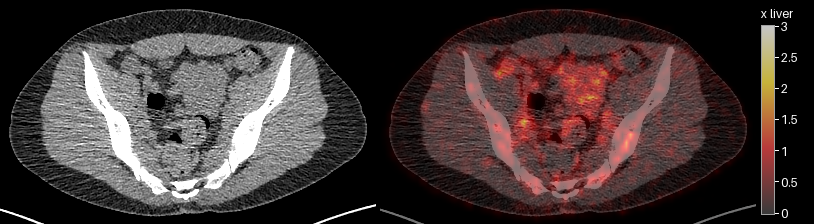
FDG PET/CT, axial view; CT on the left, PET fused with CT on the right.
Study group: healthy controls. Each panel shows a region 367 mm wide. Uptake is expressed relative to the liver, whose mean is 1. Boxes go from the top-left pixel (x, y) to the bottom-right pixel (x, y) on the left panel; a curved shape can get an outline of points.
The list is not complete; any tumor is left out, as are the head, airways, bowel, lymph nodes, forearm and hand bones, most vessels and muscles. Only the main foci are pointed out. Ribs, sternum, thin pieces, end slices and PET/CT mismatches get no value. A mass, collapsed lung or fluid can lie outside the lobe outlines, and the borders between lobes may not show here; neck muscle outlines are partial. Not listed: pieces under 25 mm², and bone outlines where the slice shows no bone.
Pelvic level.
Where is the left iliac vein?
At (223, 105) to (233, 121).
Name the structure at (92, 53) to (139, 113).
Right iliopsoas muscle, about 0.2 x liver.
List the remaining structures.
Left gluteus minimus: outline (297, 56) (305, 62) (299, 93) (288, 106) (274, 112) (288, 92) (289, 68) (291, 60); about 0.3 x liver
Right iliac artery: (138, 94) to (145, 104)
Sacrum: (171, 179) to (199, 198) and (204, 162) to (230, 189) and (138, 170) to (168, 193); about 0.5 x liver
Left iliac bone: outline (289, 47) (293, 48) (293, 53) (288, 68) (287, 92) (263, 117) (253, 152) (232, 170) (229, 157) (235, 149) (235, 131) (241, 120) (256, 110) (271, 92) (283, 69); about 0.6 x liver
Left iliopsoas muscle: (229, 53) to (283, 113); about 0.3 x liver
Right gluteus medius: outline (63, 59) (69, 63) (69, 87) (74, 99) (108, 139) (108, 147) (98, 146) (69, 127) (52, 124) (44, 116) (44, 99) (58, 63); about 0.2 x liver
Right iliac bone: outline (84, 53) (93, 65) (103, 95) (128, 123) (130, 149) (139, 164) (137, 175) (115, 153) (106, 117) (87, 95); about 0.5 x liver
Left gluteus maximus: outline (314, 128) (322, 131) (322, 142) (307, 158) (245, 192) (224, 195) (227, 180); about 0.2 x liver
Right gluteus maximus: outline (46, 123) (73, 134) (109, 162) (133, 174) (148, 188) (150, 196) (134, 198) (58, 158) (44, 138); about 0.2 x liver
Right gluteus minimus: outline (74, 57) (79, 57) (82, 65) (83, 89) (102, 114) (103, 122) (94, 118) (75, 95) (70, 78); about 0.2 x liver
Left gluteus medius: (268, 60) to (323, 141); about 0.2 x liver